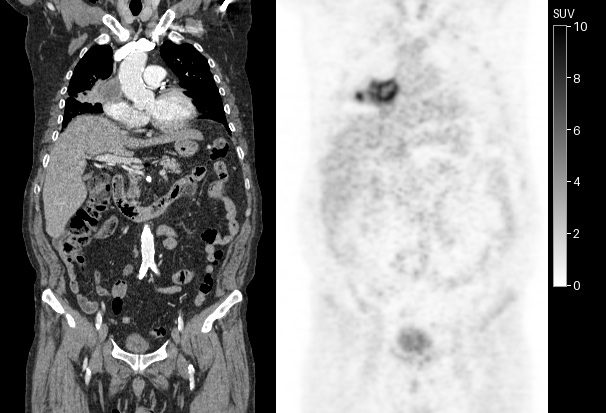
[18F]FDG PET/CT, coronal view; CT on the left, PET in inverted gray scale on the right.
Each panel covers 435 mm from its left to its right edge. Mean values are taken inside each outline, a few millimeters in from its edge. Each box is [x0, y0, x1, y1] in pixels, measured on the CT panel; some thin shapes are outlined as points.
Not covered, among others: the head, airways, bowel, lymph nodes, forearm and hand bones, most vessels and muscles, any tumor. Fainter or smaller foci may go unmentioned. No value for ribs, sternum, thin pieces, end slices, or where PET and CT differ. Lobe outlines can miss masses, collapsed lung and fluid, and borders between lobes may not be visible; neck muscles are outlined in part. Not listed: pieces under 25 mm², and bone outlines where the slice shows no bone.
The plane lies in the middle of the trunk.
[{"structure": "urinary bladder", "location": "[125, 333, 148, 352]", "uptake": "peak SUV 5.0 in this picture"}, {"structure": "gallbladder", "location": "[82, 175, 88, 179]"}, {"structure": "liver", "location": "outline 81,115 103,117 128,136 142,140 181,129 195,130 201,136 200,138 185,136 163,143 130,147 129,149 132,152 130,156 118,155 110,151 95,155 85,155 85,165 81,179 86,188 86,195 78,208 65,222 63,230 51,236 46,231 42,196 46,168 58,137 75,117", "uptake": "SUVmean about 2.1"}, {"structure": "left lower lobe", "location": "[221, 121, 230, 132]"}, {"structure": "right middle lobe", "location": "outline 68,88 73,92 77,91 74,98 77,101 82,104 95,105 100,107 101,110 76,114 63,126 63,111 68,98", "uptake": "SUVmean about 0.7"}, {"structure": "left upper lobe", "location": "[160, 40, 225, 121]", "uptake": "SUVmean about 0.6"}, {"structure": "right upper lobe", "location": "[68, 45, 111, 91]", "uptake": "SUVmean about 0.6"}, {"structure": "pancreas", "location": "[127, 172, 139, 198] and [159, 156, 179, 172]", "uptake": "SUVmean about 1.8"}, {"structure": "stomach", "location": "[174, 137, 197, 156]", "uptake": "SUVmean about 1.7"}, {"structure": "left thyroid lobe", "location": "[138, 0, 150, 21]", "uptake": "SUVmean about 2.4"}, {"structure": "right thyroid lobe", "location": "[118, 0, 132, 22]", "uptake": "SUVmean about 2.0"}, {"structure": "myocardium", "location": "outline 171,86 178,87 186,92 194,104 195,113 184,127 172,131 163,131 151,125 146,116 146,111 159,124 164,124 165,126 177,124 188,112 185,101 175,93 161,98 156,97 157,92", "uptake": "SUVmean about 1.3"}, {"structure": "right atrium", "location": "[102, 89, 144, 128]", "uptake": "SUVmean about 2.2"}, {"structure": "left ventricle", "location": "[145, 94, 187, 125]", "uptake": "SUVmean about 2.1"}, {"structure": "aorta", "location": "[118, 49, 152, 106] and [141, 226, 153, 260]", "uptake": "SUVmean about 1.9"}, {"structure": "left external iliac or femoral artery", "location": "[178, 317, 183, 331]"}, {"structure": "left common iliac artery", "location": "[149, 261, 156, 271]"}, {"structure": "left femoral artery", "location": "[188, 364, 193, 371]"}, {"structure": "right common iliac artery", "location": "[139, 261, 148, 277]"}, {"structure": "right external iliac artery", "location": "[96, 312, 100, 329]"}, {"structure": "left femoral vein", "location": "[177, 353, 186, 369]"}, {"structure": "left external iliac or femoral vein", "location": "[171, 327, 179, 344]"}, {"structure": "right external iliac or femoral vein", "location": "[92, 323, 107, 363]"}, {"structure": "portal and splenic vein", "location": "[95, 152, 131, 163] and [159, 169, 165, 175]", "uptake": "SUVmean about 1.9"}, {"structure": "pulmonary artery", "location": "[143, 66, 163, 86]", "uptake": "SUVmean about 2.0"}, {"structure": "left gluteus minimus", "location": "[225, 307, 234, 318]"}, {"structure": "left iliopsoas", "location": "[184, 299, 223, 368]", "uptake": "SUVmean about 1.1"}, {"structure": "right iliopsoas", "location": "[63, 306, 92, 359]", "uptake": "SUVmean about 1.1"}, {"structure": "left ilium", "location": "outline 235,289 240,293 240,300 233,303 222,316 214,318 208,331 202,331 202,325 206,317 213,313", "uptake": "SUVmean about 1.9"}, {"structure": "left pubic bone", "location": "[140, 342, 166, 369]", "uptake": "SUVmean about 2.3"}, {"structure": "right pubic bone", "location": "[113, 342, 137, 369]", "uptake": "SUVmean about 2.2"}, {"structure": "right ilium", "location": "[42, 289, 62, 312]", "uptake": "SUVmean about 1.6"}, {"structure": "right hip bone", "location": "[66, 316, 73, 325]"}, {"structure": "left clavicle", "location": "[151, 9, 173, 40]", "uptake": "SUVmean about 1.5"}, {"structure": "right clavicle", "location": "[102, 14, 128, 40]", "uptake": "SUVmean about 1.5"}, {"structure": "right ribs", "location": "[95, 34, 108, 43] and [80, 47, 86, 57] and [66, 70, 71, 78] and [61, 87, 65, 93] and [59, 99, 64, 108] and [57, 115, 62, 123] and [52, 130, 57, 140] and [43, 154, 48, 166] and [34, 184, 38, 192]"}, {"structure": "left ribs", "location": "[169, 31, 183, 42] and [194, 43, 201, 50] and [209, 59, 213, 66] and [214, 75, 219, 81] and [218, 88, 223, 95] and [224, 104, 229, 113] and [229, 122, 234, 130] and [237, 146, 242, 158] and [245, 179, 248, 188]"}]
Increased uptake in the chest, right of the midline, next to the right upper lobe and the right middle lobe covers [77, 77, 123, 105] (peak SUV 9.0 in this picture).